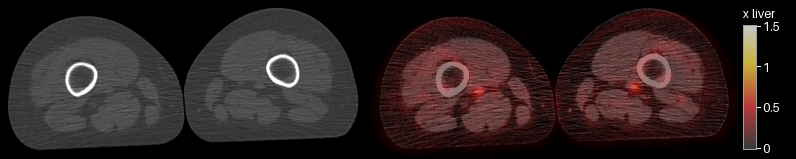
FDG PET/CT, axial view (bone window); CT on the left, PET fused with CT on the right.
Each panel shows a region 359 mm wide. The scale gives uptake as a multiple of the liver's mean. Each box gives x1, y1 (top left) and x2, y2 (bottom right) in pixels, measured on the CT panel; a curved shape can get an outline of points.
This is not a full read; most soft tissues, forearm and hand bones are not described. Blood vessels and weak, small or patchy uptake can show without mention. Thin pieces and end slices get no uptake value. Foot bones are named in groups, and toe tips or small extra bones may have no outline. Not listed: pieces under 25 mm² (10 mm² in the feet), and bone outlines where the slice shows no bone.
Thighs.
Left femur, x1=265 y1=54 x2=299 y2=88, mean uptake 0.2 times the liver's. Right femur x1=64 y1=61 x2=97 y2=97: mean uptake 0.2 times the liver's.